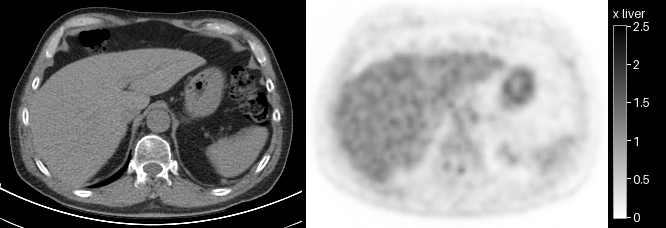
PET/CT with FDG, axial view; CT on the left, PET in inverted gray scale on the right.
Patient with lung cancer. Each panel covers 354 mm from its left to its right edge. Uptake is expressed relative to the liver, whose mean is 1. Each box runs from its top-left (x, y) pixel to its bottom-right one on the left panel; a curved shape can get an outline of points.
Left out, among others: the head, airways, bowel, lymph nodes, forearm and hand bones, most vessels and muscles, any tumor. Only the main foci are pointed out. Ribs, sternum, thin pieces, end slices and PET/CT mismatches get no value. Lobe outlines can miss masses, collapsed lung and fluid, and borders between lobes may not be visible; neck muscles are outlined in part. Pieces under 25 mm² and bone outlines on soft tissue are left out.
Abdominal level.
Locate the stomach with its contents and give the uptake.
At (185, 69) to (223, 118); about 0.9 x liver.
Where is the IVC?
At (123, 108) to (139, 122).
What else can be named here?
Aorta: (146, 108) to (170, 132); about 0.8 x liver
Right ribs: (32, 77) to (38, 88) and (22, 109) to (27, 124) and (36, 160) to (48, 175) and (128, 162) to (133, 173) and (74, 191) to (91, 196)
Lower lobe of the right lung: (95, 162) to (127, 186)
Vertebra: (133, 135) to (171, 186); about 0.7 x liver
Spleen: (206, 126) to (267, 177); about 0.6 x liver
Liver: (30, 48) to (205, 184); mean uptake on this slice 1.0 times the whole liver's mean
Left ribs: (266, 79) to (273, 91) and (274, 110) to (279, 120) and (256, 156) to (269, 171) and (171, 162) to (176, 173) and (212, 189) to (230, 194)
Left paraspinal muscles: (158, 182) to (208, 205); about 0.3 x liver
Right paraspinal muscles: (98, 181) to (147, 203); about 0.3 x liver